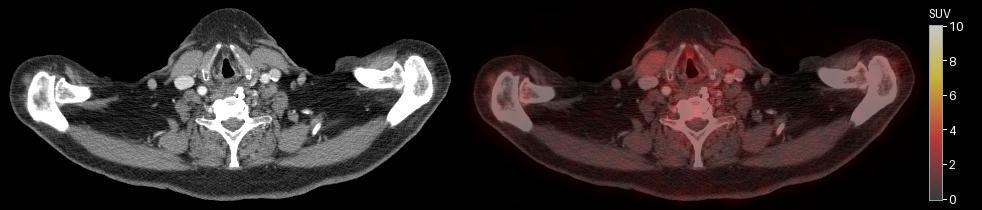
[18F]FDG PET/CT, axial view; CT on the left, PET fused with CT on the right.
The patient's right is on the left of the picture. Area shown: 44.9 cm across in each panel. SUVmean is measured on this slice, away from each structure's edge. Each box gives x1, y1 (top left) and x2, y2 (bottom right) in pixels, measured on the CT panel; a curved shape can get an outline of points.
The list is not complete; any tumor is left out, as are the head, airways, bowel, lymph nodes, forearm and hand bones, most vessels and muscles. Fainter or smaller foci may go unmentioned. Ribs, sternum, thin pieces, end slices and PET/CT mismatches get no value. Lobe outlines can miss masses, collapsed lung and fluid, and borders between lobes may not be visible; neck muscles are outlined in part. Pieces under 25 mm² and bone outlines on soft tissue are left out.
Level of the lower cervical spine.
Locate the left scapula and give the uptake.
At x1=385 y1=56 x2=431 y2=126; SUVmean 1.0.
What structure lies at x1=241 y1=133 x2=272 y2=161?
Left deep back muscles (part), SUVmean 0.8.
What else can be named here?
Cervical vertebrae (parts of two levels): x1=213 y1=88 x2=244 y2=110 and outline 213,105 224,116 229,116 220,124 232,133 245,123 243,118 236,117 245,107 248,107 250,118 271,116 269,123 259,123 243,134 235,151 237,166 230,166 232,153 221,134 196,123 196,118 215,120
Left thyroid lobe: x1=251 y1=72 x2=257 y2=85
Right clavicle: x1=55 y1=79 x2=92 y2=102; SUVmean 1.1
Left clavicle: x1=352 y1=63 x2=404 y2=88; SUVmean 1.0
Right deep back muscles (part): x1=192 y1=133 x2=223 y2=161; SUVmean 1.1
Right scapula: x1=28 y1=72 x2=69 y2=132; SUVmean 0.8